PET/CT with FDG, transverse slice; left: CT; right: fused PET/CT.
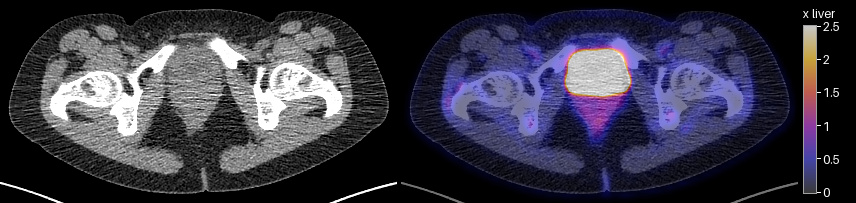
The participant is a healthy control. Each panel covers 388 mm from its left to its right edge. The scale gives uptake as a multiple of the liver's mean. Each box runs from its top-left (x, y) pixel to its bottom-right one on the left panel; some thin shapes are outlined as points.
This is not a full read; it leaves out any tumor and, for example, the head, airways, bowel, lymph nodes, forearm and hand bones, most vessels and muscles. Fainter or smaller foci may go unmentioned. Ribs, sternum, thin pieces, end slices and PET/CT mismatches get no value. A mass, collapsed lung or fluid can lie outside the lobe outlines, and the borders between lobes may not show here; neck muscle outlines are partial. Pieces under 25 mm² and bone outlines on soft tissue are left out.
The slice passes through the pelvis.
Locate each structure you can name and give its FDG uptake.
Outlined structures:
- Urinary bladder: (166, 49) to (221, 86); peak over 2.5 x liver, where the scale ends
- Left femoral artery: (262, 39) to (269, 46)
- Left femoral vein: (255, 42) to (263, 51)
- Right femoral vein: (130, 46) to (138, 54)
- Left gluteus maximus: outline (315, 118) (329, 119) (331, 128) (266, 162) (234, 172) (224, 168) (222, 155) (227, 150) (257, 143) (279, 130); mean uptake 0.2 times the liver's
- Right gluteus maximus: outline (53, 119) (91, 124) (127, 146) (174, 155) (178, 161) (177, 169) (153, 171) (108, 157) (59, 131); mean uptake 0.2 times the liver's
- Left iliopsoas: (273, 38) to (312, 66); mean uptake 0.2 times the liver's
- Right iliopsoas: (95, 46) to (123, 65); mean uptake 0.3 times the liver's
- Left acetabulum and ischium: (253, 67) to (285, 129); mean uptake 0.4 times the liver's
- Left pubic bone: (204, 38) to (243, 68); mean uptake 0.7 times the liver's
- Right acetabulum, superior pubic ramus and ischium: outline (167, 44) (178, 48) (163, 68) (155, 72) (147, 66) (138, 73) (137, 85) (141, 92) (135, 119) (137, 128) (132, 134) (121, 134) (118, 119) (110, 112) (124, 96) (135, 94) (127, 76); mean uptake 0.4 times the liver's
- Left femur: (270, 62) to (341, 116); mean uptake 0.3 times the liver's
- Right femur: (50, 70) to (122, 119); mean uptake 0.3 times the liver's